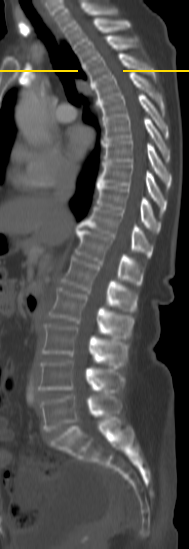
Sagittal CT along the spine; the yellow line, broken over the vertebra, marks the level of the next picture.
The slice is at T4.
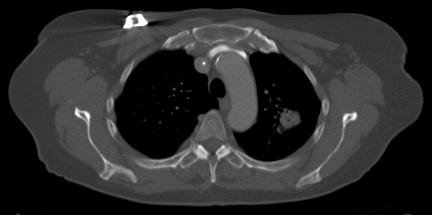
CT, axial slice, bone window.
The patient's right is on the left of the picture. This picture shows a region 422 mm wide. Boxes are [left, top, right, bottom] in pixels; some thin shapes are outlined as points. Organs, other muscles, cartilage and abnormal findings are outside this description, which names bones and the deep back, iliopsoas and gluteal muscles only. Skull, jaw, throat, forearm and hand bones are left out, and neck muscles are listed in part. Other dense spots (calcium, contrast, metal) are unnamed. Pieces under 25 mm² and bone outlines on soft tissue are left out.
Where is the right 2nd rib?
At [121, 62, 132, 83].
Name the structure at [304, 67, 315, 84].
Left 2nd rib.
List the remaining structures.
Right deep back muscles: [179, 161, 208, 181]
Left scapula: outline 347,112 356,112 357,116 345,126 340,145 320,169 320,179 298,186 299,179 322,163 336,147 341,137 342,117
Left 3rd rib: [323, 99, 328, 115]
Right 3rd rib: [107, 97, 112, 112]
Sternum: [192, 24, 249, 52]
Right scapula: outline 76,107 90,114 89,133 98,150 111,162 130,169 135,175 134,181 122,173 115,173 107,179 100,176 103,162 88,139 86,124 74,113
Right 1st rib: [162, 33, 180, 47]
Right 4th rib: [107, 119, 115, 140]
Left 5th rib: outline 231,145 259,162 286,159 294,161 278,170 248,166 232,151
Left 1st rib: [256, 31, 277, 52]
Right 5th rib: outline 193,139 190,152 175,167 146,167 135,161 167,159 180,153
Left deep back muscles: [218, 162, 246, 181]
Part of T5: [181, 145, 208, 167] and [227, 156, 241, 167] and [216, 145, 228, 155]
T4 vertebra: [196, 110, 225, 140] and [209, 150, 229, 181]
Left 4th rib: [313, 124, 323, 143]